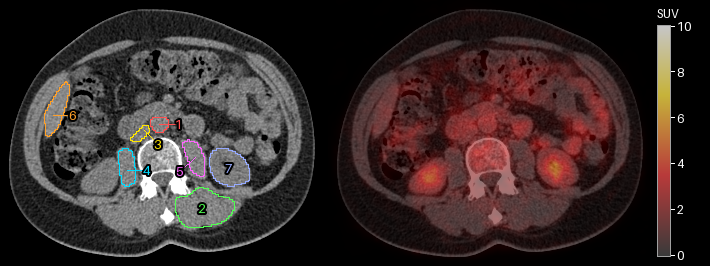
[18F]FDG PET/CT, axial slice; CT on the left, PET fused with CT on the right.
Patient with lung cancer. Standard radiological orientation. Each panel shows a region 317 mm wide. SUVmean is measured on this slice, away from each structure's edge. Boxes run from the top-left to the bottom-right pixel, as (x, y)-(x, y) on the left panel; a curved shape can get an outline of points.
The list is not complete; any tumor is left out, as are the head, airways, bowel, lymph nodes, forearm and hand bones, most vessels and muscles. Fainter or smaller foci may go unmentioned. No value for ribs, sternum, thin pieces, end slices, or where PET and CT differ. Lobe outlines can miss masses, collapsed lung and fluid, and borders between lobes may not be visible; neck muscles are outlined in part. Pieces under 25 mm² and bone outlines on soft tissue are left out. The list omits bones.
Abdomen.
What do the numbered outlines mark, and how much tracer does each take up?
1: aorta, SUVmean about 2.6
2: left deep back muscles, SUVmean about 0.7
3: inferior vena cava
4: right psoas, SUVmean about 1.0
5: left psoas, SUVmean about 1.0
6: liver
7: left kidney, SUVmean about 3.3
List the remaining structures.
Gallbladder: (76, 70)-(84, 75)
Right kidney: (81, 159)-(117, 192); SUVmean about 3.5
Right deep back muscles: (101, 196)-(161, 232); SUVmean about 0.8
Increased uptake in or close to the left kidney lies at (220, 161)-(233, 178); peak SUV 5.6 in this picture. On PET there is increased uptake at (96, 173)-(106, 182), in or next to the right kidney (peak SUV 4.9 in this picture).